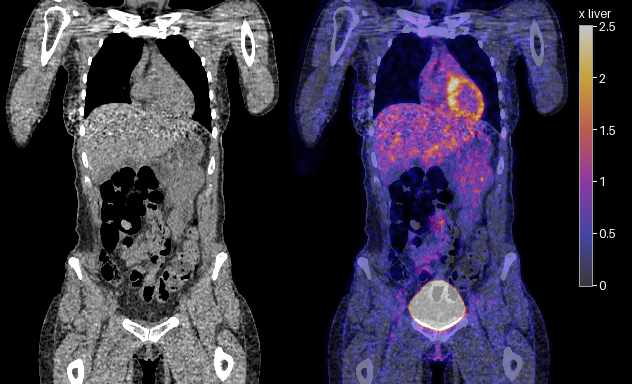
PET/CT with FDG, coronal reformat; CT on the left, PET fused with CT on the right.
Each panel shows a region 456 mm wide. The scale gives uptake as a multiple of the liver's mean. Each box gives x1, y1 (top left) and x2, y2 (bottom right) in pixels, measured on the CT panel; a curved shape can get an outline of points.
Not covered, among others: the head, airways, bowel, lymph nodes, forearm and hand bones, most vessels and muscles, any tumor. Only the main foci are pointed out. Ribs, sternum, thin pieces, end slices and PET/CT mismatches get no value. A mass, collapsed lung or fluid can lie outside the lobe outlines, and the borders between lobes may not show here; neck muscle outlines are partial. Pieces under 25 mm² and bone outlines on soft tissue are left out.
The plane lies in the front part of the trunk.
Outlined structures:
Urinary bladder: x1=143 y1=322 x2=150 y2=326
Gallbladder: x1=96 y1=166 x2=116 y2=182; mean uptake 0.5 times the liver's
Liver: x1=85 y1=103 x2=192 y2=181; mean uptake on this slice 1.0 times the whole liver's mean
Left lower lobe: x1=198 y1=120 x2=210 y2=129
Right middle lobe: x1=84 y1=66 x2=133 y2=113; mean uptake 0.2 times the liver's
Left upper lobe: x1=157 y1=35 x2=210 y2=119; mean uptake 0.2 times the liver's
Right upper lobe: x1=90 y1=34 x2=142 y2=68; mean uptake 0.2 times the liver's
Stomach: x1=136 y1=130 x2=202 y2=185; mean uptake 0.7 times the liver's
Myocardium: outline 173,73 183,79 191,89 194,98 193,112 186,118 173,115 164,105 160,94 161,79 163,76 172,75; mean uptake 2.3 times the liver's
Right atrium: x1=129 y1=63 x2=141 y2=97; mean uptake 0.8 times the liver's
Left ventricle: x1=168 y1=81 x2=190 y2=115; mean uptake 0.9 times the liver's
Right ventricle: x1=139 y1=59 x2=172 y2=115; mean uptake 0.9 times the liver's
Left external iliac or femoral artery: x1=182 y1=295 x2=186 y2=302
Right external iliac or femoral artery: x1=107 y1=293 x2=111 y2=302
Left external iliac or femoral vein: x1=179 y1=300 x2=185 y2=313
Right external iliac or femoral vein: x1=109 y1=300 x2=116 y2=316
Pulmonary artery: x1=151 y1=53 x2=165 y2=61
Left gluteus medius: x1=223 y1=283 x2=232 y2=302
Left gluteus minimus: x1=218 y1=267 x2=224 y2=276
Left iliopsoas: x1=187 y1=265 x2=211 y2=348; mean uptake 0.3 times the liver's
Right iliopsoas: x1=83 y1=277 x2=108 y2=340; mean uptake 0.4 times the liver's
Left pubic bone: x1=149 y1=317 x2=177 y2=342; mean uptake 0.9 times the liver's
Left ilium: x1=213 y1=252 x2=226 y2=279; mean uptake 0.5 times the liver's
Right pubic bone: x1=123 y1=320 x2=147 y2=342; mean uptake 0.9 times the liver's
Right ilium: x1=69 y1=256 x2=81 y2=279
Left clavicle: x1=156 y1=13 x2=180 y2=30; mean uptake 0.4 times the liver's
Right clavicle: x1=109 y1=10 x2=139 y2=28; mean uptake 0.6 times the liver's
Left femur: x1=214 y1=347 x2=232 y2=380; mean uptake 0.2 times the liver's
Right femur: x1=67 y1=358 x2=83 y2=383; mean uptake 0.2 times the liver's
Left humerus: x1=240 y1=19 x2=253 y2=65; mean uptake 0.2 times the liver's
Right humerus: x1=41 y1=4 x2=69 y2=65; mean uptake 0.3 times the liver's
Right scapula: x1=73 y1=10 x2=77 y2=15 and x1=54 y1=0 x2=59 y2=3
Sternum: x1=132 y1=25 x2=162 y2=37
Right ribs: x1=113 y1=25 x2=119 y2=31 and x1=99 y1=40 x2=102 y2=46 and x1=88 y1=57 x2=91 y2=65 and x1=83 y1=75 x2=86 y2=83 and x1=82 y1=89 x2=85 y2=99 and x1=80 y1=108 x2=83 y2=115 and x1=80 y1=126 x2=83 y2=135 and x1=82 y1=152 x2=87 y2=168 and x1=85 y1=177 x2=89 y2=181
Left ribs: x1=173 y1=28 x2=177 y2=34 and x1=189 y1=41 x2=192 y2=47 and x1=201 y1=59 x2=203 y2=65 and x1=207 y1=72 x2=210 y2=81 and x1=209 y1=91 x2=212 y2=99 and x1=211 y1=110 x2=214 y2=118 and x1=212 y1=128 x2=216 y2=137 and x1=208 y1=157 x2=214 y2=173
On PET there is increased uptake at x1=119 y1=280 x2=175 y2=330, in or next to the urinary bladder (peak above 2.5 times the liver's mean, the top of the scale). The bladder's uptake reaches beyond its CT outline.